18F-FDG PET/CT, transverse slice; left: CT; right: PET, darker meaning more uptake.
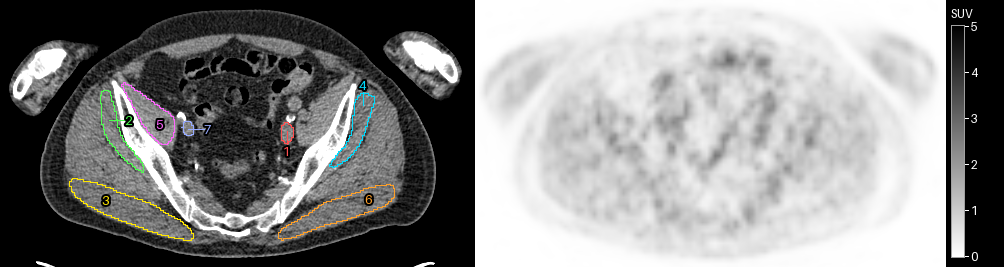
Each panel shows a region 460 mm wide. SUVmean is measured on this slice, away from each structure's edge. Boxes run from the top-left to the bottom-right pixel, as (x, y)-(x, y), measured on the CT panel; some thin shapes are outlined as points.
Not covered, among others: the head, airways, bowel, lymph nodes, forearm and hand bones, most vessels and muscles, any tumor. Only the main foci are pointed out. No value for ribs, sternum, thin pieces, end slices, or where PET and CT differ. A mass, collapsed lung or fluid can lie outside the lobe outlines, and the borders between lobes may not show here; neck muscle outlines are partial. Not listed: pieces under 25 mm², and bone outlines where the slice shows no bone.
Pelvic level.
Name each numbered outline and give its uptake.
1: left iliac vein
2: right gluteus minimus, SUVmean about 1.0
3: right gluteus maximus, SUVmean about 0.8
4: left gluteus minimus, SUVmean about 0.9
5: right iliopsoas, SUVmean about 0.9
6: left gluteus maximus, SUVmean about 0.7
7: right iliac vein
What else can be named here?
Left iliac artery: (286, 113)-(294, 121)
Right iliac artery: (177, 111)-(185, 121)
Left gluteus medius: (317, 98)-(400, 195); SUVmean about 0.9
Right gluteus medius: (67, 99)-(151, 192); SUVmean about 1.1
Left iliopsoas: (297, 78)-(350, 143); SUVmean about 0.9
Left ilium: outline (352, 84) (356, 87) (344, 144) (296, 206) (281, 220) (281, 201) (291, 187) (289, 182) (294, 180) (304, 153) (331, 126); SUVmean about 1.4
Right ilium: outline (114, 81) (130, 102) (140, 126) (167, 153) (174, 175) (182, 182) (180, 187) (190, 201) (187, 215) (181, 215) (175, 209) (144, 162) (127, 144) (112, 84); SUVmean about 1.4
Sacrum: (189, 199)-(280, 237); SUVmean about 1.1